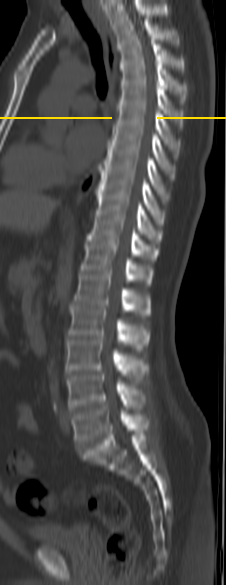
Sagittal CT along the spine; the yellow line, broken over the vertebra, marks the level of the next picture.
The slice is at T6.
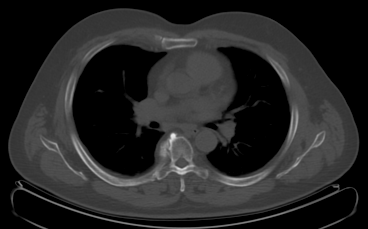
CT, axial slice, bone window.
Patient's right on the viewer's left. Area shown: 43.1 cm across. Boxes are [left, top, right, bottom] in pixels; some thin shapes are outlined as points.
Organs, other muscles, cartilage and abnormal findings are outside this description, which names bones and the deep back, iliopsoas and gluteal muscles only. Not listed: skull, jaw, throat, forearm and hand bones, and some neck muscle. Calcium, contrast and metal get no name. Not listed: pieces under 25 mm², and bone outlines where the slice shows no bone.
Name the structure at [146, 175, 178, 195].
Right deep back muscles.
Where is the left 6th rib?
Outline 271,166 274,166 271,171 248,185 229,185 211,177 212,172 215,172 230,178 245,178 262,173.
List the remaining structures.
Sternum: [163, 38, 196, 49]
Right 5th rib: [65, 79, 74, 113]
Right 4th rib: [82, 42, 109, 61]
Left 5th rib: [286, 109, 297, 149]
T6 vertebra: [156, 136, 207, 179]
Left scapula: outline 320,132 324,132 322,142 312,147 294,167 277,176 295,162
Part of T5: [180, 178, 184, 191]
Left deep back muscles: [186, 176, 216, 194]
Left 4th rib: [269, 59, 289, 85]
Right scapula: outline 41,138 56,143 67,163 75,171 81,172 85,178 70,169 57,152 47,148 43,144
Right 6th rib: outline 73,138 95,165 118,179 141,178 152,173 163,157 166,161 153,179 136,185 114,185 88,167 79,155